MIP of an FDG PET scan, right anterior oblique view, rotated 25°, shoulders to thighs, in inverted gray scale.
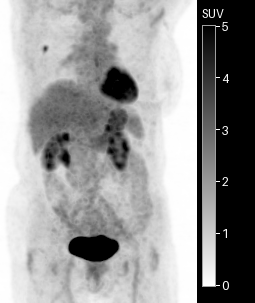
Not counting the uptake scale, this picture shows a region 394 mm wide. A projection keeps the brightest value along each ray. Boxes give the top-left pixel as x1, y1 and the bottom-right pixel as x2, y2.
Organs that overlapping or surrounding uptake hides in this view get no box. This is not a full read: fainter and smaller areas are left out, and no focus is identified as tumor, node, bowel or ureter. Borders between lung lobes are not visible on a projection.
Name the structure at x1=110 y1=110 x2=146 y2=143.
Spleen, projected value about SUV 2.0.
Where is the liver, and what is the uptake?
At x1=29 y1=79 x2=124 y2=155; projected value about SUV 2.8.
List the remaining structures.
Heart: x1=75 y1=56 x2=139 y2=110; peak over SUV 5, where the scale ends
Left kidney: x1=100 y1=121 x2=134 y2=174; peak over SUV 5, where the scale ends
Urinary bladder: x1=67 y1=233 x2=120 y2=263; peak over SUV 5, where the scale ends
Right kidney: x1=39 y1=127 x2=77 y2=173; peak over SUV 5, where the scale ends